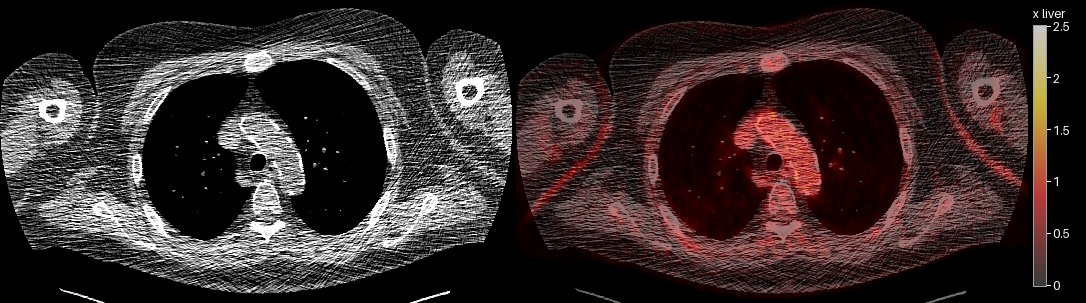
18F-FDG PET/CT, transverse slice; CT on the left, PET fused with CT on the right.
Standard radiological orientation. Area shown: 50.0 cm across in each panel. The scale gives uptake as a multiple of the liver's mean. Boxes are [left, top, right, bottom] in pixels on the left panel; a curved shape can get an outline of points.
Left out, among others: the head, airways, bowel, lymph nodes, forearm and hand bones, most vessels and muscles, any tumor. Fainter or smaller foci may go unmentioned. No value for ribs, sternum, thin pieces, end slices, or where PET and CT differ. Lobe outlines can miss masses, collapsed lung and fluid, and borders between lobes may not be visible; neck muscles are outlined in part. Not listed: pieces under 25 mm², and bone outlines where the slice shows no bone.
Thoracic level.
Lower lobe of the left lung, [288, 194, 369, 233], about 0.2 x liver. Lower lobe of the right lung at [179, 211, 238, 239]. Upper lobe of the left lung, [255, 62, 383, 205], about 0.1 x liver. Upper lobe of the right lung [143, 77, 249, 228]: about 0.2 x liver. The aorta is at [241, 114, 301, 191], about 0.9 x liver. Left paraspinal muscles [272, 232, 308, 257]: about 0.5 x liver. Right paraspinal muscles, [228, 233, 262, 259], about 0.5 x liver. Left humerus [455, 77, 484, 106]: about 0.2 x liver. Right humerus, [38, 98, 66, 123], about 0.2 x liver. Left scapula, [415, 193, 437, 221] and [383, 225, 412, 245], about 0.5 x liver. The right scapula is at [92, 202, 127, 235] and [132, 239, 154, 247]. Sternum at [243, 52, 273, 71]. Vertebra [252, 181, 282, 214] and [251, 223, 284, 241]: about 0.6 x liver. The right ribs are at [145, 87, 170, 121] and [133, 155, 141, 180] and [144, 204, 164, 233]. The left ribs are at [327, 58, 369, 89] and [383, 129, 395, 157] and [370, 191, 388, 226].